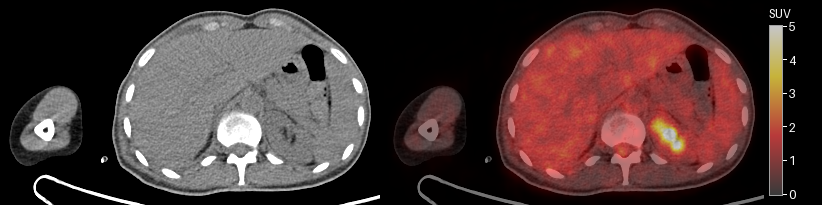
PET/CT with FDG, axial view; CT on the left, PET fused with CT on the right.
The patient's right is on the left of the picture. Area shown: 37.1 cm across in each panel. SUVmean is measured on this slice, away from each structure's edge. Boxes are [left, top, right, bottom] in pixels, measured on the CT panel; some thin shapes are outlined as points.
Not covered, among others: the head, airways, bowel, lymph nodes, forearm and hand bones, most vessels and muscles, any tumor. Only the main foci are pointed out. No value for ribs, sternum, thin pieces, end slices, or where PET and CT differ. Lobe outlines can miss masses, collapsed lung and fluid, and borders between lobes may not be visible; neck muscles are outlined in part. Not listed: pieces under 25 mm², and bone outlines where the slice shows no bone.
Abdominal level.
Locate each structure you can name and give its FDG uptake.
Outlined structures:
- Left kidney: [271, 115, 285, 150] and [291, 129, 307, 156]; SUVmean 2.4, above the liver
- Liver: [131, 29, 305, 167]; SUVmean 1.6
- Pancreas: [269, 83, 307, 119]; SUVmean 1.2, below the liver
- Spleen: [312, 89, 355, 161]; SUVmean 1.5, similar to the liver
- Stomach: [276, 55, 308, 99]; SUVmean 1.0, below the liver
- Aorta: [240, 92, 262, 111]; SUVmean 1.3, below the liver
- Inferior vena cava: [214, 89, 235, 104]
- Left deep back muscles: [246, 163, 301, 184]; SUVmean 0.6
- Right deep back muscles: [188, 163, 236, 184]; SUVmean 0.6
- Right humerus: [35, 119, 53, 140]; SUVmean 0.4
- Vertebra: [218, 117, 260, 145] and outline 249,153 256,153 254,156 256,161 246,163 243,168 243,182 240,184 237,165 234,162 227,162 227,159 230,156 242,159
- Right ribs: [140, 49, 154, 64] and [126, 85, 133, 99] and [125, 117, 130, 134] and [135, 151, 147, 164] and [201, 156, 214, 165] and [162, 169, 178, 177]
- Left ribs: [331, 49, 345, 62] and [353, 78, 361, 91] and [359, 106, 362, 124] and [343, 145, 352, 157] and [267, 154, 282, 164] and [314, 163, 328, 171]
On PET there is increased uptake at [276, 126, 297, 149], in or next to the left kidney (peak above SUV 5, the top of the scale).